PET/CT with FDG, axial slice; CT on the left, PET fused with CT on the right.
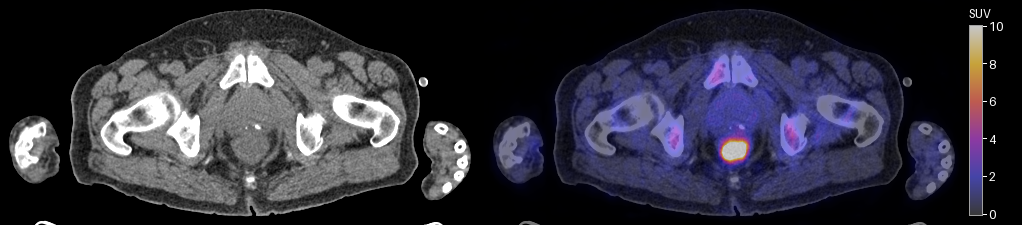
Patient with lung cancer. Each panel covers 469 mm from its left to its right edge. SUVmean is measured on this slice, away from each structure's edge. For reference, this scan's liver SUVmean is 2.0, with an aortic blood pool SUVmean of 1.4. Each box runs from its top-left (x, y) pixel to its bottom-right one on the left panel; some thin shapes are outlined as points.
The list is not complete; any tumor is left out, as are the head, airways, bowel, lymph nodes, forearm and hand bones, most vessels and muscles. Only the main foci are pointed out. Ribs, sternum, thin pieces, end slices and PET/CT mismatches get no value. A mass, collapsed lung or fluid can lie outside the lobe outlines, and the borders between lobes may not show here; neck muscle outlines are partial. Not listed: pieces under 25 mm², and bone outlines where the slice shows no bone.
Pelvis.
| Structure | Location | Uptake |
|---|---|---|
| left femoral artery | (324, 61) to (333, 71) | - |
| right femoral artery | (160, 63) to (168, 73) | - |
| left femoral vein | (309, 58) to (323, 73) | - |
| right femoral vein | (169, 61) to (183, 74) | - |
| left gluteus maximus | (269, 149) to (396, 199) | SUVmean 0.8 |
| right gluteus maximus | (97, 155) to (231, 202) | SUVmean 0.8 |
| left iliopsoas | (338, 75) to (360, 91) | - |
| right iliopsoas | (135, 72) to (159, 91) | SUVmean 0.9 |
| left ischium | (297, 114) to (322, 154) | SUVmean 2.9 |
| left pubic bone | (247, 52) to (273, 86) | SUVmean 1.9 |
| right acetabulum and ischium | (169, 115) to (199, 157) | SUVmean 2.4 |
| right pubic bone | (220, 54) to (245, 88) | SUVmean 3.1 |
| coccyx or lowest sacrum | (246, 177) to (254, 185) | - |
| left femur | (332, 94) to (399, 146) | SUVmean 0.9 |
| right femur | (101, 92) to (180, 154) | SUVmean 0.9 |
There is also increased uptake at (235, 137) to (265, 163) (peak above SUV 10, the top of the scale).